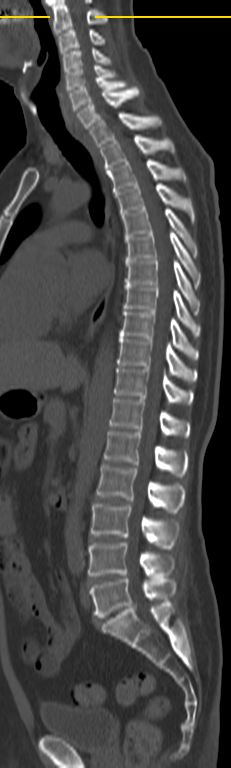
Sagittal CT along the spine; the yellow line, broken over the vertebra, marks the level of the next picture.
The line crosses the C2 vertebral body.
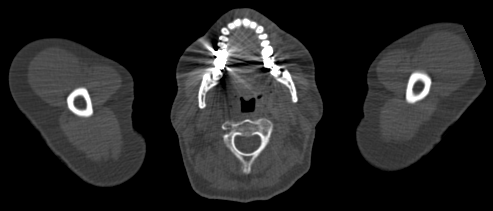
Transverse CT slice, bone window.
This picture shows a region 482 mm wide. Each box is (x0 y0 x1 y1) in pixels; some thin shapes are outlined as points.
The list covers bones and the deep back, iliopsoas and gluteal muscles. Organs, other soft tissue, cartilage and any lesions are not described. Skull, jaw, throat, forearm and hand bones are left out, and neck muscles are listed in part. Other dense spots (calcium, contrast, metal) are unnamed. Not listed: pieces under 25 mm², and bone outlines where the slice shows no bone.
Structures:
- C2 vertebra: (222 118 272 172)
- Left humerus: (405 69 431 104)
- Right humerus: (67 86 92 118)